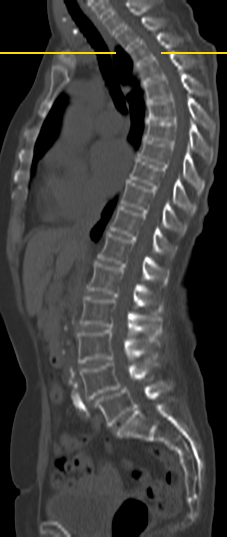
Sagittal CT along the spine; the yellow line, broken over the vertebra, marks the level of the next picture.
The line runs through the body of T3.
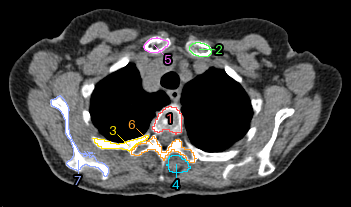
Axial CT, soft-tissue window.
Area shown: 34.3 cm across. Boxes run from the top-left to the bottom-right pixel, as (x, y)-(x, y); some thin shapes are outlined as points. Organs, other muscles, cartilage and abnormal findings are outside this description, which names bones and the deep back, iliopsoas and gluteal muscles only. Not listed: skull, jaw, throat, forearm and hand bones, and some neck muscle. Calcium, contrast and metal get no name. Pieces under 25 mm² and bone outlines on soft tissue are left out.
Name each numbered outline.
1: T3 vertebra
2: left clavicle
3: right 4th rib
4: left deep back muscles
5: right clavicle
6: T4 vertebra
7: right scapula
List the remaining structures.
Left 1st rib: (226, 67)-(241, 81)
Left 2nd rib: (252, 99)-(261, 112)
Left 3rd rib: (248, 129)-(254, 140)
Left 4th rib: (189, 146)-(236, 160)
Right 1st rib: (109, 58)-(127, 71)
Right 2nd rib: (83, 86)-(93, 97)
Right 3rd rib: (83, 112)-(90, 123)
Left scapula: outline (283, 107) (294, 111) (279, 124) (269, 153) (273, 169) (260, 173) (260, 158) (253, 157) (246, 164) (231, 167) (225, 174) (229, 163) (242, 162) (252, 148) (256, 152) (262, 149) (272, 134) (275, 115)
Right deep back muscles: (131, 152)-(159, 172)